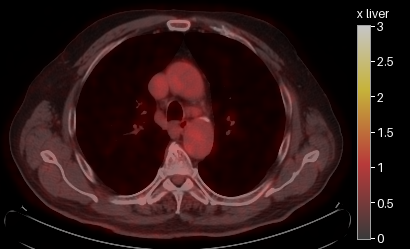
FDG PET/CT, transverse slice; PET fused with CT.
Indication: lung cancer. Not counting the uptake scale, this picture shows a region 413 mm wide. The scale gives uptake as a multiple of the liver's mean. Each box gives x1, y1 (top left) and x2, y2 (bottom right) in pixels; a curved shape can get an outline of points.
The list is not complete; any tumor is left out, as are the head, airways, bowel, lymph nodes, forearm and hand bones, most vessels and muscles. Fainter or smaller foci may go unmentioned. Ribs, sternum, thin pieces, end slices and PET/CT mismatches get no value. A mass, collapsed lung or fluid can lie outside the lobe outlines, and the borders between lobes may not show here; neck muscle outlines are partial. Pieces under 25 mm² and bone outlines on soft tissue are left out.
Chest.
[{"structure": "left lower lobe", "location": "x1=199 y1=151 x2=265 y2=196", "uptake": "mean uptake 0.2 times the liver's"}, {"structure": "right lower lobe", "location": "outline 162,154 156,173 139,191 118,192 104,182 144,169"}, {"structure": "left upper lobe", "location": "x1=185 y1=34 x2=284 y2=169", "uptake": "mean uptake 0.2 times the liver's"}, {"structure": "right upper lobe", "location": "x1=76 y1=33 x2=180 y2=180", "uptake": "mean uptake 0.2 times the liver's"}, {"structure": "aorta", "location": "x1=167 y1=62 x2=202 y2=98 and x1=184 y1=120 x2=213 y2=159", "uptake": "mean uptake 0.8 times the liver's"}, {"structure": "left deep back muscles", "location": "x1=183 y1=196 x2=209 y2=214", "uptake": "mean uptake 0.4 times the liver's"}, {"structure": "right deep back muscles", "location": "x1=145 y1=194 x2=174 y2=213", "uptake": "mean uptake 0.3 times the liver's"}, {"structure": "left scapula", "location": "outline 313,151 318,152 315,160 306,162 290,182 265,195 270,188 278,188 288,181 300,167 304,156"}, {"structure": "right scapula", "location": "outline 43,151 50,151 55,156 65,177 72,185 81,191 93,194 97,200 68,184 59,167 43,159 41,155"}, {"structure": "sternum", "location": "x1=167 y1=19 x2=190 y2=30"}, {"structure": "vertebrae (parts of two levels)", "location": "x1=162 y1=147 x2=192 y2=175 and outline 167,179 176,188 190,180 207,202 196,198 188,189 169,189 157,200 148,202 148,198 160,189 and x1=173 y1=191 x2=182 y2=212", "uptake": "mean uptake 0.5 times the liver's"}, {"structure": "right ribs", "location": "outline 119,41 93,67 87,77 83,80 86,72 99,54 110,45 and x1=68 y1=111 x2=75 y2=135 and x1=77 y1=156 x2=94 y2=182 and outline 158,171 163,179 144,203 113,202 119,196 132,195 146,188"}, {"structure": "left ribs", "location": "x1=225 y1=31 x2=255 y2=52 and x1=281 y1=87 x2=291 y2=114 and x1=278 y1=137 x2=289 y2=162 and outline 196,174 209,189 224,197 238,197 264,186 261,193 249,203 213,204 193,180 192,177"}]